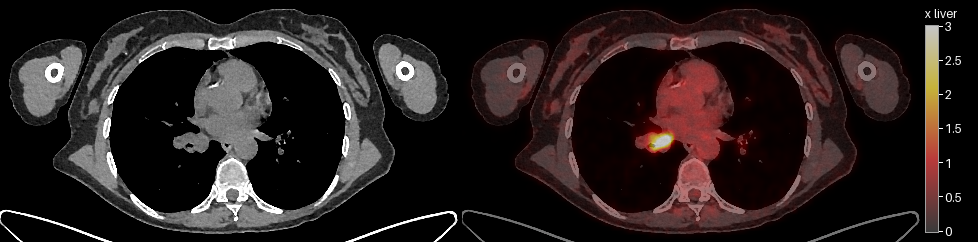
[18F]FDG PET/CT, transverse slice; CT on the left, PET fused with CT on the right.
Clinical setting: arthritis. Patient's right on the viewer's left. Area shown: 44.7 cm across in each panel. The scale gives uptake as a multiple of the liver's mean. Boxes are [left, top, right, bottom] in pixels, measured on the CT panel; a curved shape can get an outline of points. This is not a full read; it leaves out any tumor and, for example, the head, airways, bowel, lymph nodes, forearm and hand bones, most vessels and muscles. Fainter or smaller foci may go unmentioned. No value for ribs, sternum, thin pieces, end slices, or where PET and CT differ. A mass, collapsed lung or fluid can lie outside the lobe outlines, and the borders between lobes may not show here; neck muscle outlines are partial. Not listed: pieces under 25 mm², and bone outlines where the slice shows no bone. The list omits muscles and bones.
The slice passes through the chest.
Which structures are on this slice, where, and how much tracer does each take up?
Lower lobe of the left lung, [247, 102, 344, 209], about 0.1 x liver. The lower lobe of the right lung is at [110, 131, 224, 212], about 0.1 x liver. Middle lobe of the right lung [110, 70, 204, 136]: about 0.1 x liver. Upper lobe of the left lung, [231, 42, 339, 127], about 0.1 x liver. Upper lobe of the right lung: outline 174,47 218,50 224,55 214,58 204,69 147,73 118,93 119,87 142,61. The heart muscle is at [250, 91, 268, 105]. Left atrium, [206, 109, 255, 137], about 0.8 x liver. The right atrium is at [193, 82, 205, 108]. The right ventricle is at [218, 60, 255, 90], about 0.7 x liver. Aorta [207, 85, 241, 109] and [234, 136, 258, 159]: about 0.8 x liver.
Focal uptake in the chest, right of the midline, next to the lower lobe of the right lung and the left atrium, at [186, 132, 211, 151]: peak above the display maximum of 3 x liver.